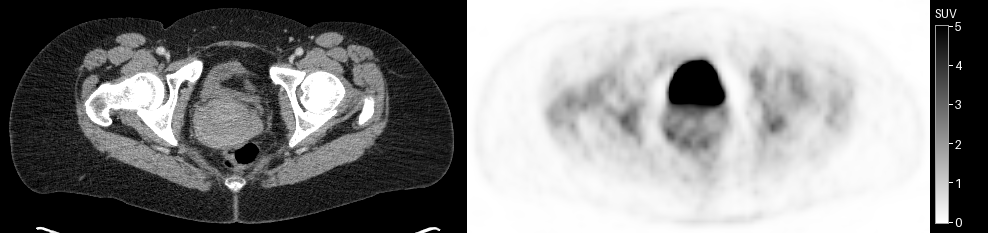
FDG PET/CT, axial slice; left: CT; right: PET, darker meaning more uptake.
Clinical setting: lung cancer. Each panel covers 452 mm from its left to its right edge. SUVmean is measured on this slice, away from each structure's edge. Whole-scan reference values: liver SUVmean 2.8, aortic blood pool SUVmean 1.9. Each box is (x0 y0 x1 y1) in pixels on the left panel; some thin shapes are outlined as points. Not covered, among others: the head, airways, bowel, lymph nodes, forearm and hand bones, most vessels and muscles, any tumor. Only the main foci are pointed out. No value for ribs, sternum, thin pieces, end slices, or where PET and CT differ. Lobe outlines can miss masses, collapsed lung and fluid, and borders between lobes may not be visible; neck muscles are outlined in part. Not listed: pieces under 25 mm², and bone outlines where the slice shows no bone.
Pelvis.
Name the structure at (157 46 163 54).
Right femoral artery.
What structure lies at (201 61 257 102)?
Urinary bladder, peak over SUV 5, where the scale ends.
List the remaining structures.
Right femur: (85 73 163 125); SUVmean about 1.6
Left femur: (301 71 346 113) and (358 95 374 124); SUVmean about 1.6
Right gluteus maximus: outline 86,128 119,135 177,158 205,177 205,188 178,184 104,153 87,136; SUVmean about 0.7
Left iliopsoas: (300 48 334 70); SUVmean about 0.7
Right acetabulum, superior pubic ramus and ischium: outline 195,60 202,63 202,70 196,79 184,80 179,86 170,123 176,142 171,144 158,136 138,112 165,105 171,94 166,75 174,74; SUVmean about 2.2
Left hip bone around the acetabulum: outline 271,68 293,69 305,74 294,89 301,109 333,112 322,125 294,145 289,145 297,127 294,109 286,91 272,79; SUVmean about 2.1
Left femoral artery: (295 48 302 54)
Left femoral vein: (289 54 294 62)
Right iliopsoas: (126 51 156 70); SUVmean about 0.8
Left gluteus maximus: outline 372,125 379,126 379,134 373,144 357,156 291,184 267,184 271,172 297,155; SUVmean about 0.6
Coccyx or lowest sacrum: (227 178 242 190)